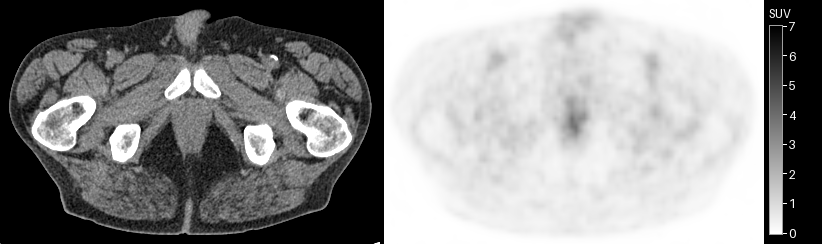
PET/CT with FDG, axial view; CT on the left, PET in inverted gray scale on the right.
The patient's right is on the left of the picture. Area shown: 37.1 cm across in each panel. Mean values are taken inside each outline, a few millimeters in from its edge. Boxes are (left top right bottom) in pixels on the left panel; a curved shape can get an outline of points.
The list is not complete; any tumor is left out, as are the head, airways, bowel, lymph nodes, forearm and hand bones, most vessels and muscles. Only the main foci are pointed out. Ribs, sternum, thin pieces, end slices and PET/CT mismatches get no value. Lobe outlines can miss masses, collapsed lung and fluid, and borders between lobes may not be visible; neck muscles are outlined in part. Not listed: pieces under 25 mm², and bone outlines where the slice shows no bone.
The slice passes through the pelvis.
Left gluteus maximus, (204 161 322 219), SUVmean 0.6. Right gluteus maximus (63 158 172 217): SUVmean 0.6. Left iliopsoas (281 71 317 97): SUVmean 0.8. The right iliopsoas is at (67 63 102 90), SUVmean 0.7. Left ischium (244 124 274 163): SUVmean 1.2. Left pubic bone, (193 67 220 99), SUVmean 1.4. Right ischium (110 124 140 160): SUVmean 1.2. The right pubic bone is at (164 69 189 99), SUVmean 1.2. Left femur (285 99 351 156): SUVmean 0.7. Right femur, (31 95 95 150), SUVmean 0.7.